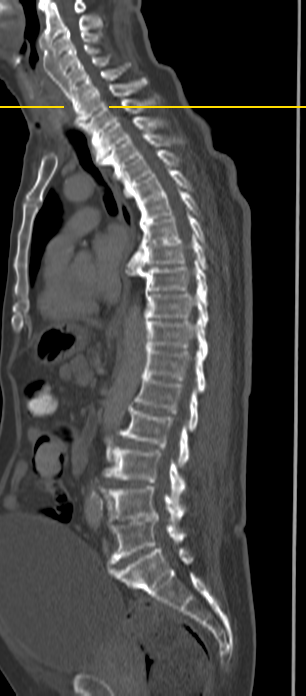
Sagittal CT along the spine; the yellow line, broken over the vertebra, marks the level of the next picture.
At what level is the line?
The slice is at C7.
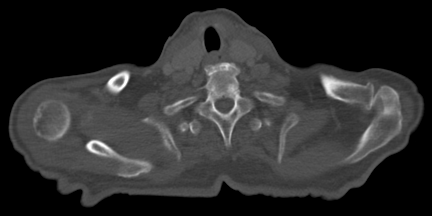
Transverse CT slice, bone window.
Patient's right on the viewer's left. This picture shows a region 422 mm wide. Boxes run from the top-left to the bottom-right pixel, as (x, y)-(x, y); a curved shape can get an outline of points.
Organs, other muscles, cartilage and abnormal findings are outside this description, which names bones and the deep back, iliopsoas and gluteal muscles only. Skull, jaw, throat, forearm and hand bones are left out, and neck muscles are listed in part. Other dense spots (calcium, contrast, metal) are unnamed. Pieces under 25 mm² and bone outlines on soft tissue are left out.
Structures:
- C7 vertebra: (204, 63)-(239, 95)
- Part of T1: outline (237, 89) (241, 97) (253, 100) (254, 107) (234, 123) (228, 148) (217, 123) (195, 112) (195, 106) (207, 99) (209, 93) (217, 94) (220, 96) (214, 100) (214, 107) (227, 114) (235, 104) (228, 96)
- Part of T2: (189, 120)-(200, 133) and (251, 119)-(260, 130)
- Left 1st rib: (253, 91)-(283, 104)
- Left 2nd rib: (264, 119)-(271, 125)
- Right 1st rib: (164, 96)-(196, 113)
- Right 2nd rib: (177, 121)-(188, 131)
- Left clavicle: (319, 72)-(373, 109)
- Right clavicle: (106, 69)-(130, 92)
- Right humerus: (32, 98)-(71, 142)
- Left scapula: (340, 86)-(401, 163) and (279, 131)-(286, 161)
- Right scapula: outline (93, 139) (104, 141) (122, 155) (148, 159) (152, 166) (147, 171) (126, 175) (127, 168) (122, 162) (96, 155) (86, 148) and (157, 126)-(175, 151) and (81, 112)-(91, 125)
- Left deep back muscles: (234, 122)-(256, 150)
- Right deep back muscles: (194, 122)-(219, 152)